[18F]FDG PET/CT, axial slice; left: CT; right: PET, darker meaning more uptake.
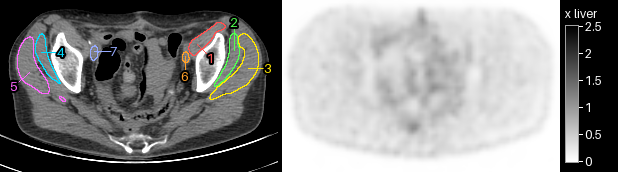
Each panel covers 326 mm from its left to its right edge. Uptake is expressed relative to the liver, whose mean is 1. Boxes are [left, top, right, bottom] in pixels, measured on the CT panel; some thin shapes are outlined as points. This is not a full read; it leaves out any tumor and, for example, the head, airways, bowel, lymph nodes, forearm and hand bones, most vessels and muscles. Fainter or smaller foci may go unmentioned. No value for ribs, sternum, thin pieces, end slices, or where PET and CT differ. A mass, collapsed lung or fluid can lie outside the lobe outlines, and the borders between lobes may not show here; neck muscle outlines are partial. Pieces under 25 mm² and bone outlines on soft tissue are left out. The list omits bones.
The slice passes through the pelvis.
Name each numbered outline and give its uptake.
1: left iliopsoas, mean uptake 0.3 times the liver's
2: left gluteus minimus, mean uptake 0.2 times the liver's
3: left gluteus medius, mean uptake 0.3 times the liver's
4: right gluteus minimus, mean uptake 0.3 times the liver's
5: right gluteus medius, mean uptake 0.3 times the liver's
6: left external iliac vein
7: right external iliac vein
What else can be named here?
Left external iliac artery: [183, 43, 187, 51]
Right external iliac artery: [89, 39, 93, 45]
Left gluteus maximus: outline 245,86 246,92 237,116 194,137 182,141 173,140 178,129 194,120 211,104; mean uptake 0.3 times the liver's
Right gluteus maximus: outline 25,84 52,103 66,108 96,127 105,135 108,143 43,126 34,114; mean uptake 0.3 times the liver's
Right iliopsoas: [53, 20, 87, 55]; mean uptake 0.4 times the liver's